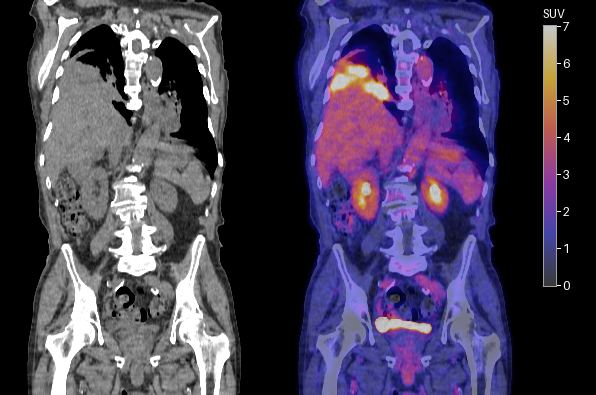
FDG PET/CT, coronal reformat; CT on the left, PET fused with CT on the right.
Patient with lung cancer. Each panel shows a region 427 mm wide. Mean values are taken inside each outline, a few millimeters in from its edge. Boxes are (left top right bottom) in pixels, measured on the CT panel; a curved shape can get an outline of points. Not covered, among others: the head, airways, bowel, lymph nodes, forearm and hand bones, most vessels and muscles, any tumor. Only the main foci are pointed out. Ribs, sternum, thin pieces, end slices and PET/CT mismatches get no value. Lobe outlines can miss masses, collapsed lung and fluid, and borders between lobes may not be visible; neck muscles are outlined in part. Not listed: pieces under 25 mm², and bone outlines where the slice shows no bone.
The plane lies in the middle of the trunk.
[{"structure": "urinary bladder", "location": "(148 325 157 331)"}, {"structure": "left kidney", "location": "(149 179 177 211)", "uptake": "SUVmean 6.2"}, {"structure": "right kidney", "location": "(81 167 107 217)", "uptake": "SUVmean 4.4"}, {"structure": "liver", "location": "(45 88 125 183)", "uptake": "SUVmean 3.5"}, {"structure": "left lower lobe", "location": "outline 166,39 176,40 184,47 171,61 177,82 186,90 196,93 205,102 207,129 213,142 217,160 212,176 208,173 207,163 196,157 198,152 196,147 189,145 185,139 175,138 170,134 180,129 180,118 182,116 178,105 175,103 178,100 173,84 171,82 165,84 166,92 159,90 161,79 163,78 163,63 155,54 161,42", "uptake": "SUVmean 1.0"}, {"structure": "right lower lobe", "location": "outline 114,42 118,42 122,61 124,81 122,89 125,99 117,89 114,75 110,71 101,73 94,62 86,60 85,55 89,51 104,51 and (113 102 129 118)", "uptake": "SUVmean 1.1"}, {"structure": "left upper lobe", "location": "(172 46 203 97)", "uptake": "SUVmean 0.7"}, {"structure": "right upper lobe", "location": "(70 26 116 57)", "uptake": "SUVmean 0.8"}, {"structure": "spleen", "location": "(154 158 209 204)", "uptake": "SUVmean 2.9"}, {"structure": "stomach", "location": "(159 146 191 168)", "uptake": "SUVmean 3.5"}, {"structure": "aorta", "location": "(133 121 160 164) and (145 56 162 85)", "uptake": "SUVmean 3.1"}, {"structure": "left iliac vein", "location": "(145 276 173 297)", "uptake": "SUVmean 2.9"}, {"structure": "inferior vena cava", "location": "(107 135 125 164)", "uptake": "SUVmean 3.1"}, {"structure": "left deep back muscles", "location": "(140 14 155 36)", "uptake": "SUVmean 1.5"}, {"structure": "right deep back muscles", "location": "(116 12 133 31)", "uptake": "SUVmean 1.4"}, {"structure": "left gluteus medius", "location": "(199 248 227 329)", "uptake": "SUVmean 1.2"}, {"structure": "right gluteus medius", "location": "(37 255 66 336)", "uptake": "SUVmean 1.1"}, {"structure": "left gluteus minimus", "location": "outline 194,279 198,279 202,301 215,323 215,329 209,326 193,294", "uptake": "SUVmean 1.2"}, {"structure": "right gluteus minimus", "location": "outline 67,279 70,279 74,286 74,301 66,319 50,331 49,327 58,317 65,303", "uptake": "SUVmean 1.2"}, {"structure": "left psoas", "location": "(147 195 170 240)", "uptake": "SUVmean 1.1"}, {"structure": "left iliacus", "location": "(175 256 190 282)", "uptake": "SUVmean 1.0"}, {"structure": "right psoas", "location": "(91 211 114 255)", "uptake": "SUVmean 1.1"}, {"structure": "right iliopsoas", "location": "(76 262 99 290)", "uptake": "SUVmean 1.1"}, {"structure": "left ilium and acetabulum", "location": "outline 198,235 202,235 204,241 193,277 192,294 201,312 201,319 197,322 196,320 189,320 178,327 175,332 174,343 172,343 170,335 177,301 176,290 178,284 189,271 192,248", "uptake": "SUVmean 1.0"}, {"structure": "left inferior pubic (ischiopubic) ramus", "location": "(150 355 158 366)"}, {"structure": "right ilium and acetabulum", "location": "outline 62,244 67,244 77,275 94,295 102,343 98,341 97,334 91,327 83,322 74,322 71,319 75,303 75,286 61,250", "uptake": "SUVmean 1.2"}, {"structure": "right inferior pubic (ischiopubic) ramus", "location": "(115 356 123 366)"}, {"structure": "sacrum", "location": "(118 255 154 275)", "uptake": "SUVmean 1.8"}, {"structure": "left femur", "location": "(179 318 228 394)", "uptake": "SUVmean 0.8"}, {"structure": "right femur", "location": "(46 320 94 394)", "uptake": "SUVmean 0.8"}, {"structure": "left scapula", "location": "outline 213,16 216,16 216,20 203,33 201,41 209,61 209,74 217,100 216,103 211,101 208,61 202,50 200,40 196,34 187,31 185,27 186,25 190,32 202,32"}, {"structure": "right scapula", "location": "outline 59,16 67,19 75,18 77,22 65,27 61,33 47,76 40,87 38,74 47,54 56,45 59,34 and (44 0 58 4)", "uptake": "SUVmean 1.2"}, {"structure": "vertebrae (parts of 12 levels)", "location": "(136 21 138 27) and (120 25 147 41) and outline 127,39 130,39 131,52 133,54 143,53 143,57 130,57 129,55 128,57 126,57 125,53 128,50 and (141 40 148 48) and (125 58 141 73) and (125 74 139 89) and (125 88 139 104) and (130 105 138 108) and (125 177 135 180) and (111 184 144 204) and (116 205 144 224) and (142 225 154 236) and (115 226 130 241) and (142 237 165 254) and (109 239 130 254)", "uptake": "SUVmean 1.9"}, {"structure": "right ribs", "location": "(111 25 119 32) and (69 33 80 45) and (120 39 125 46) and (61 51 67 60) and (56 67 62 78) and (52 88 57 104) and (43 123 50 139) and (40 154 42 164) and (46 177 49 187)"}, {"structure": "left ribs", "location": "(152 40 159 46) and (189 46 198 57) and (145 54 146 60) and (198 65 204 76) and (203 88 209 103) and (208 118 213 136) and (218 154 221 166) and (211 184 215 196) and (205 211 207 215)"}]
On PET there is increased uptake at (104 318 159 333), in or next to the urinary bladder (peak above SUV 7, the top of the scale). On PET there is increased uptake at (158 181 169 203), in or next to the left kidney (peak above SUV 7, the top of the scale). On PET there is increased uptake at (87 183 99 208), in or next to the right kidney (peak above SUV 7, the top of the scale).
An area of increased uptake lies in the chest, right of the midline, next to the liver and the right lower lobe, covering (59 65 116 99); peak above SUV 7, the top of the scale.